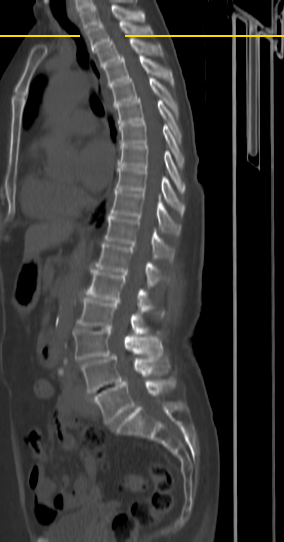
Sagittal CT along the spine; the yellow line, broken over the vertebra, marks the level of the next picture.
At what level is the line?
The slice is at T2.
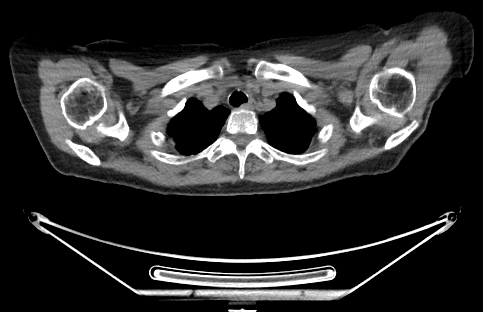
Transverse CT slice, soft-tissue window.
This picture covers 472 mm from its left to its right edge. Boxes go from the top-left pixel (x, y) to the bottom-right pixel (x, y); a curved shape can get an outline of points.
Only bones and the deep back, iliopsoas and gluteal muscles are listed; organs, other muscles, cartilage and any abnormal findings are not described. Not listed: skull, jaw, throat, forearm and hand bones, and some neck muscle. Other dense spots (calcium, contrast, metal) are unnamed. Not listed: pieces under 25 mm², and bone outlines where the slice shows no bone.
| Structure | Location |
|---|---|
| T2 vertebra | (227, 110) to (257, 133) and (230, 146) to (256, 177) |
| part of T3 | (209, 140) to (233, 161) and (249, 141) to (272, 162) |
| left 1st rib | (295, 94) to (314, 114) |
| left 2nd rib | (318, 126) to (331, 142) |
| left 3rd rib | outline (260, 139) (273, 149) (286, 154) (305, 155) (320, 151) (323, 153) (307, 162) (291, 162) (274, 157) (261, 145) |
| right 1st rib | (168, 100) to (184, 117) |
| right 2nd rib | (152, 133) to (163, 145) |
| right 3rd rib | outline (222, 137) (221, 143) (207, 156) (187, 162) (171, 163) (153, 154) (158, 152) (179, 156) (195, 155) |
| left clavicle | (256, 62) to (311, 87) |
| right clavicle | (161, 70) to (209, 96) |
| left humerus | (370, 67) to (415, 117) |
| right humerus | (61, 78) to (106, 128) |
| left scapula | (350, 107) to (380, 132) and outline (413, 121) (415, 122) (414, 128) (397, 144) (387, 148) (386, 143) (389, 137) |
| right scapula | (94, 113) to (128, 139) and (68, 141) to (98, 165) |
| left deep back muscles | (246, 157) to (272, 176) |
| right deep back muscles | (208, 155) to (236, 176) |